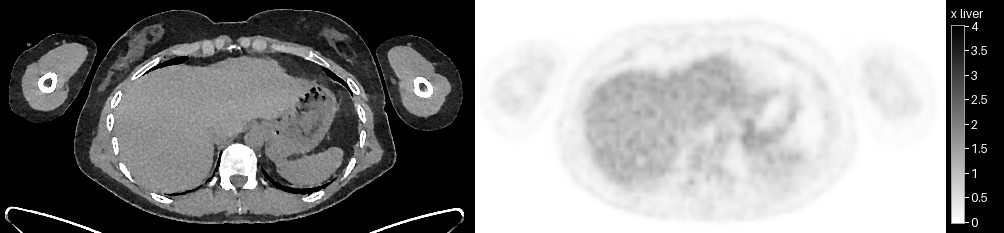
18F-FDG PET/CT, transverse slice; CT on the left, PET in inverted gray scale on the right.
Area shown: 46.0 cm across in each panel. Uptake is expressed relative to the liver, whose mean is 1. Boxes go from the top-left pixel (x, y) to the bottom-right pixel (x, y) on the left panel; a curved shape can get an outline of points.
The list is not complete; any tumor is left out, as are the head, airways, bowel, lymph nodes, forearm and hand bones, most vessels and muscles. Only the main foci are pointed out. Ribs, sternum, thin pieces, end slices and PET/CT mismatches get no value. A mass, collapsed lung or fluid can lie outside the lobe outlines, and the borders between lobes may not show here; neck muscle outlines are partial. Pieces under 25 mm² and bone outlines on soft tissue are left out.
Lower chest and upper abdomen.
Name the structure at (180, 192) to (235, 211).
Right deep back muscles, mean uptake 0.3 times the liver's.
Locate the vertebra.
At (219, 144) to (256, 188).
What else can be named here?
Stomach: (264, 83) to (336, 162); mean uptake 0.7 times the liver's
Left lower lobe: (275, 183) to (320, 193)
Left upper lobe: (326, 68) to (340, 79)
Right ribs: (133, 58) to (159, 79) and (111, 90) to (121, 106) and (106, 114) to (112, 129) and (113, 137) to (118, 154) and (119, 163) to (132, 180) and (151, 194) to (170, 202)
Left deep back muscles: (243, 191) to (298, 213); mean uptake 0.3 times the liver's
Liver: (115, 56) to (310, 191); here 1.0 times the whole liver's mean
Inferior vena cava: (214, 128) to (225, 139)
Aorta: (244, 128) to (265, 147); mean uptake 0.8 times the liver's
Left humerus: (415, 76) to (432, 96); mean uptake 0.3 times the liver's
Spleen: (277, 148) to (343, 187); mean uptake 0.6 times the liver's
Right humerus: (37, 71) to (58, 92); mean uptake 0.2 times the liver's
Right middle lobe: (158, 57) to (185, 65)
Left ribs: (305, 52) to (327, 65) and (348, 78) to (358, 93) and (357, 106) to (364, 120) and (360, 130) to (366, 146) and (344, 158) to (355, 177) and (303, 191) to (323, 200)